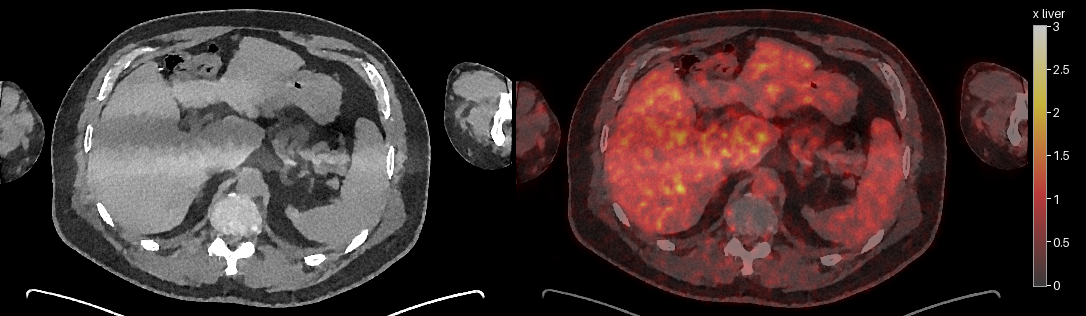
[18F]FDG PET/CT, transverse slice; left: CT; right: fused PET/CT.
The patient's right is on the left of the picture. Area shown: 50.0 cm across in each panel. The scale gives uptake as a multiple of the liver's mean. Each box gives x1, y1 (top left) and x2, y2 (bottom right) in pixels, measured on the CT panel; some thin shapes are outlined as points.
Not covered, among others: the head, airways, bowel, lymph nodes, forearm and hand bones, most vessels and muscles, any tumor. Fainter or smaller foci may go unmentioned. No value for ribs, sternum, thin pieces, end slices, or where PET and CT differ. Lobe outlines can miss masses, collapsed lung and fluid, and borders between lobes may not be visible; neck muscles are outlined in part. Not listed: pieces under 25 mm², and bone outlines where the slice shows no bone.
Abdominal level.
Left adrenal gland: x1=275 y1=164 x2=287 y2=182. The right adrenal gland is at x1=195 y1=184 x2=203 y2=202 and x1=204 y1=169 x2=215 y2=182. Liver x1=89 y1=37 x2=303 y2=233: mean uptake on this slice 1.0 times the whole liver's mean. Pancreas x1=269 y1=118 x2=311 y2=156: mean uptake 0.6 times the liver's. Spleen x1=288 y1=117 x2=384 y2=243: mean uptake 0.8 times the liver's. The stomach is at x1=255 y1=69 x2=341 y2=122, mean uptake 0.8 times the liver's. Aorta, x1=236 y1=169 x2=263 y2=196, mean uptake 0.8 times the liver's. The inferior vena cava is at x1=202 y1=149 x2=237 y2=168, mean uptake 1.1 times the liver's. Portal and splenic vein: x1=298 y1=148 x2=347 y2=174 and x1=192 y1=118 x2=203 y2=127 and x1=332 y1=178 x2=338 y2=186. Left deep back muscles, x1=240 y1=253 x2=308 y2=288, mean uptake 0.3 times the liver's. Right deep back muscles x1=143 y1=246 x2=223 y2=281: mean uptake 0.3 times the liver's. The left humerus is at x1=491 y1=92 x2=511 y2=147, mean uptake 0.2 times the liver's. Vertebrae (parts of two levels): x1=216 y1=194 x2=254 y2=217 and x1=227 y1=206 x2=243 y2=216 and x1=219 y1=221 x2=246 y2=233 and x1=207 y1=237 x2=223 y2=256 and x1=241 y1=241 x2=254 y2=256 and x1=215 y1=247 x2=249 y2=274. Right ribs: x1=97 y1=82 x2=110 y2=101 and x1=84 y1=125 x2=91 y2=152 and x1=98 y1=204 x2=114 y2=226 and x1=141 y1=240 x2=159 y2=250. The left ribs are at x1=383 y1=88 x2=390 y2=118 and x1=388 y1=147 x2=393 y2=178 and x1=343 y1=230 x2=367 y2=254 and x1=304 y1=255 x2=325 y2=265.